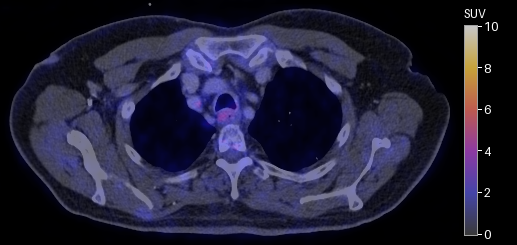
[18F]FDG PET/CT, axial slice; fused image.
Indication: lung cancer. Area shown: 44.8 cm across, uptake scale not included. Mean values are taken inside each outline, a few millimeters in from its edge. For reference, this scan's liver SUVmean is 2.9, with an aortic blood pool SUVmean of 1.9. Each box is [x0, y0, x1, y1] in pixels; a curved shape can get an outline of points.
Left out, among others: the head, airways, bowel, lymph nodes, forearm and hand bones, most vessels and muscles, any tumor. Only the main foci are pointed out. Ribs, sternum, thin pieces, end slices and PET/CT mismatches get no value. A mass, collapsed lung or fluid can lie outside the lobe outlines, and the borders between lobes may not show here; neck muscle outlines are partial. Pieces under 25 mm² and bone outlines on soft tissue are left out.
Chest.
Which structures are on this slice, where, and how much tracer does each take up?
Anatomy and uptake:
Lower lobe of the left lung: [278, 165, 294, 169]
Upper lobe of the left lung: [249, 68, 340, 169]; mean SUV 0.5, well below the liver
Upper lobe of the right lung: [132, 81, 214, 170]; mean SUV 0.5, well below the liver
Left lobe of the thyroid: [236, 73, 243, 78]
Left paraspinal muscles: [239, 170, 269, 197]; mean SUV 0.8
Right paraspinal muscles: [195, 168, 229, 195]; mean SUV 1.0
Left clavicle: [250, 46, 271, 66]
Right clavicle: [185, 48, 211, 70]; mean SUV 1.7
Left scapula: outline 374,138 387,139 389,146 374,152 369,168 356,184 360,207 351,208 344,195 301,201 309,195 349,186 366,166; mean SUV 0.9
Right scapula: outline 72,130 81,132 88,139 107,174 128,179 151,205 148,206 123,183 108,178 102,182 104,202 93,200 95,181 84,167 81,152 67,141 67,134; mean SUV 0.6
Sternum: [195, 35, 265, 59]
Vertebrae (parts of two levels): [219, 125, 244, 150] and outline 245,157 248,157 251,163 245,164 238,171 235,181 237,197 233,198 232,179 223,167 216,164 216,161 223,159 227,164 237,164 and [255, 168, 268, 178]; mean SUV 1.8
Right ribs: [152, 64, 180, 87] and [122, 102, 134, 118] and [125, 145, 141, 164] and [169, 172, 195, 181]
Left ribs: [276, 51, 306, 69] and [326, 77, 340, 93] and [338, 124, 348, 146] and outline 259,161 295,174 309,173 332,161 334,164 325,173 311,180 295,181 269,174